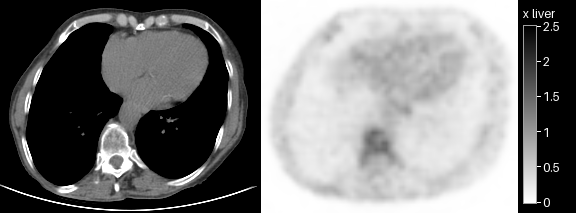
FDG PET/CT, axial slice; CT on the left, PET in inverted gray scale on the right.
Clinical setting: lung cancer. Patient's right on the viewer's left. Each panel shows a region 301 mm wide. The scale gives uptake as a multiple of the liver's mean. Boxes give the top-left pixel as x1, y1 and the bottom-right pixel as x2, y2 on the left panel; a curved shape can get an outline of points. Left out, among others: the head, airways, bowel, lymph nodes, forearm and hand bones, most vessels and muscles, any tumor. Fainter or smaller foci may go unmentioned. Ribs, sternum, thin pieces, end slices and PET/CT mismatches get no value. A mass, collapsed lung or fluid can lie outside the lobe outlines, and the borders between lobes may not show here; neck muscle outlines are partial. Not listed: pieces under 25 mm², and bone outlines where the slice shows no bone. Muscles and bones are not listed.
The slice passes through the chest.
| Structure | Location | Uptake |
|---|---|---|
| lower lobe of the left lung | x1=135 y1=96 x2=226 y2=177 | about 0.3 x liver |
| lower lobe of the right lung | x1=26 y1=71 x2=121 y2=184 | about 0.3 x liver |
| middle lobe of the right lung | x1=34 y1=23 x2=111 y2=97 | about 0.3 x liver |
| upper lobe of the left lung | outline 185,24 205,30 218,43 228,73 226,102 205,95 193,95 210,69 211,53 199,34 | about 0.2 x liver |
| heart muscle | outline 192,38 199,40 207,48 209,65 206,75 198,88 185,100 165,104 163,100 182,94 198,78 204,62 202,49 194,43 188,44 146,75 144,69 174,45 | - |
| left atrium | x1=128 y1=79 x2=161 y2=105 | about 0.7 x liver |
| right atrium | x1=102 y1=40 x2=141 y2=92 | about 0.8 x liver |
| left ventricle | x1=146 y1=44 x2=203 y2=99 | about 0.7 x liver |
| right ventricle | x1=122 y1=31 x2=191 y2=70 | about 0.7 x liver |
| aorta | x1=119 y1=103 x2=141 y2=125 | about 0.7 x liver |